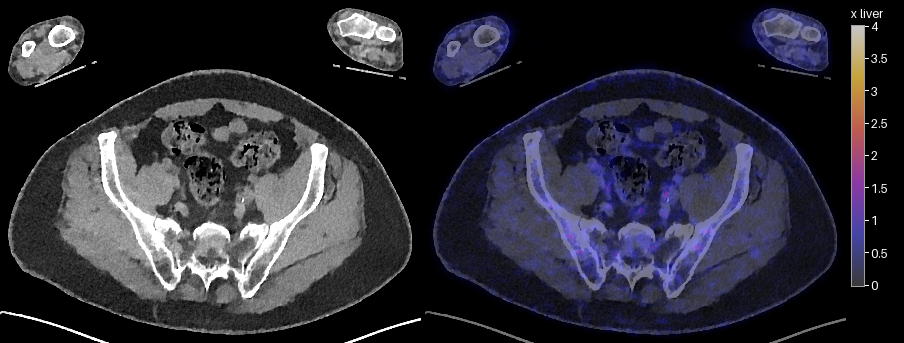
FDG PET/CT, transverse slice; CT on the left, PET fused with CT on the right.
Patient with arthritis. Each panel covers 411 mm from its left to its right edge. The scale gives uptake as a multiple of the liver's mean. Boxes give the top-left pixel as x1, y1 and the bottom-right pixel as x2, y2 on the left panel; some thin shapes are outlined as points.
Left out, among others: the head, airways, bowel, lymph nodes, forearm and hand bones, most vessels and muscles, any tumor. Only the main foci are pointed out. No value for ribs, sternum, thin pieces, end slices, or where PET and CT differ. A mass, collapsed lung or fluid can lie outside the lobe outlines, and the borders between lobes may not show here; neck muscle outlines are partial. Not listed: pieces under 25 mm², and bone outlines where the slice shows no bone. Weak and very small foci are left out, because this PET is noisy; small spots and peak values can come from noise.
The slice passes through the pelvis.
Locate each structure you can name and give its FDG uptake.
Left iliac artery: x1=249 y1=175 x2=254 y2=182. Right iliac artery at x1=163 y1=158 x2=173 y2=168. Left iliac vein: x1=243 y1=189 x2=253 y2=203. Right iliac vein at x1=171 y1=175 x2=179 y2=188. The left deep back muscles are at x1=212 y1=281 x2=234 y2=302, mean uptake 0.2 times the liver's. The right deep back muscles are at x1=180 y1=275 x2=202 y2=299, mean uptake 0.3 times the liver's. Left gluteus maximus, outline 343,244 353,247 350,254 321,276 276,305 262,309 252,306 252,301 274,278, mean uptake 0.2 times the liver's. The right gluteus maximus is at outline 65,229 76,230 136,264 153,278 158,294 145,296 89,259 72,245, mean uptake 0.2 times the liver's. Left gluteus medius outline 343,166 353,167 358,178 355,226 339,239 275,269 275,263 289,241 336,197: mean uptake 0.2 times the liver's. Right gluteus medius outline 72,156 82,161 88,186 97,202 130,230 141,247 141,256 129,256 107,240 77,231 68,222 65,180: mean uptake 0.2 times the liver's. Left gluteus minimus, outline 329,158 338,161 333,194 315,219 302,225 302,221 322,200, mean uptake 0.3 times the liver's. Right gluteus minimus, outline 92,147 96,149 102,186 117,212 103,205 92,191 86,160 88,150, mean uptake 0.2 times the liver's. Left iliopsoas x1=252 y1=149 x2=311 y2=220: mean uptake 0.2 times the liver's. Right iliopsoas x1=115 y1=147 x2=171 y2=211: mean uptake 0.2 times the liver's. Left ilium outline 313,143 328,148 320,201 292,228 285,247 254,294 244,297 238,284 269,234 270,225 291,212 306,190: mean uptake 0.6 times the liver's. Right ilium outline 107,131 116,134 113,148 120,187 141,211 154,218 157,237 171,255 172,267 179,274 171,290 167,290 155,274 138,244 129,218 104,190 98,136: mean uptake 0.6 times the liver's. Sacrum, x1=155 y1=220 x2=268 y2=288, mean uptake 0.4 times the liver's.